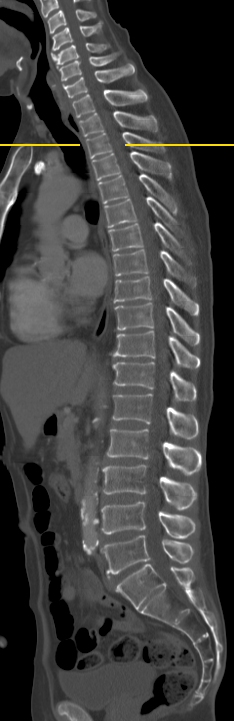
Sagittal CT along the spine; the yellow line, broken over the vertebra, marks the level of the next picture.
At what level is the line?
The slice is at T3.
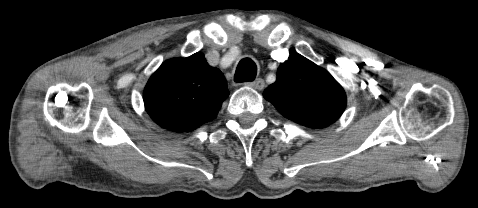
Transverse CT slice, soft-tissue window.
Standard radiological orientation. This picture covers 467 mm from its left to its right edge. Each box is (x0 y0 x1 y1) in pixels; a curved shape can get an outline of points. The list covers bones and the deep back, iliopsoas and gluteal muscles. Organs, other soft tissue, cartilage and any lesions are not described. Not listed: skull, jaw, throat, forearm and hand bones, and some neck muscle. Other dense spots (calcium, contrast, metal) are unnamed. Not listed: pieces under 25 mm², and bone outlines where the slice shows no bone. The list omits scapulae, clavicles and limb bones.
| Structure | Location |
|---|---|
| T3 | (228 86 263 114) and outline 264,122 266,127 256,132 250,145 252,162 248,165 245,162 247,154 244,145 227,123 238,125 240,129 249,129 256,123 259,125 |
| part of T4 | (210 131 226 142) and (271 129 284 139) and (228 120 236 124) |
| left rib 1 | (296 42 320 64) |
| left rib 2 | (331 68 351 90) |
| left rib 3 | (337 108 353 130) |
| left rib 4 | (282 123 309 140) |
| right rib 1 | (180 31 203 56) |
| right rib 2 | (145 55 163 73) |
| right rib 3 | (131 91 142 114) |
| right rib 4 | (197 131 206 141) |
| sternum | (253 16 271 29) and (224 16 242 28) |
| left paraspinal muscles | (254 134 284 162) |
| right paraspinal muscles | (210 137 243 168) |